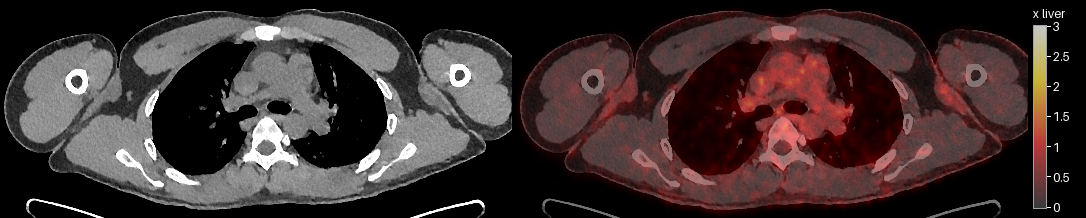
18F-FDG PET/CT, axial view; left: CT; right: fused PET/CT.
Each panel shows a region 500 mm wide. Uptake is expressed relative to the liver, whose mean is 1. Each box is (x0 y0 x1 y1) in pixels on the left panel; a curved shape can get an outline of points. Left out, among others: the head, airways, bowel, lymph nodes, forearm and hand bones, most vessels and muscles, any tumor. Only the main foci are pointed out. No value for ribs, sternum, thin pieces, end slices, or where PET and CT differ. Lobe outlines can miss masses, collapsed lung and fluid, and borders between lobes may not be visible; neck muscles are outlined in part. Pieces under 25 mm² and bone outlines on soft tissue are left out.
The slice passes through the chest.
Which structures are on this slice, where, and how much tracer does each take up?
| Structure | Location | Uptake |
|---|---|---|
| left lower lobe | (293 133 364 169) | mean uptake 0.4 times the liver's |
| right lower lobe | (164 125 244 175) | mean uptake 0.3 times the liver's |
| left upper lobe | (312 42 387 156) | mean uptake 0.3 times the liver's |
| right upper lobe | (152 42 254 156) | mean uptake 0.2 times the liver's |
| aorta | (253 51 283 83) and (284 114 307 139) | mean uptake 0.8 times the liver's |
| pulmonary artery | outline 294,55 303,55 310,63 308,94 322,115 323,122 319,127 309,124 288,96 252,99 258,91 273,85 283,76 | mean uptake 0.8 times the liver's |
| left deep back muscles | (271 163 305 188) | mean uptake 0.3 times the liver's |
| right deep back muscles | (226 163 262 190) | mean uptake 0.3 times the liver's |
| left humerus | (450 64 470 87) | mean uptake 0.1 times the liver's |
| right humerus | (64 68 88 93) | mean uptake 0.2 times the liver's |
| left scapula | outline 408,143 412,143 415,146 415,152 409,158 394,162 378,178 370,178 384,166 398,159 | - |
| right scapula | outline 121,150 126,151 139,163 143,172 150,179 158,180 162,185 156,187 139,169 132,169 123,164 116,158 116,153 | - |
| sternum | (253 26 283 39) | - |
| vertebra | (252 119 281 145) and (247 151 287 172) | mean uptake 0.9 times the liver's |
| right ribs | (146 91 157 116) and (144 140 156 159) and (166 169 198 184) | - |
| left ribs | (377 78 391 99) and (388 115 396 134) and (283 136 289 146) and (355 151 379 171) | - |